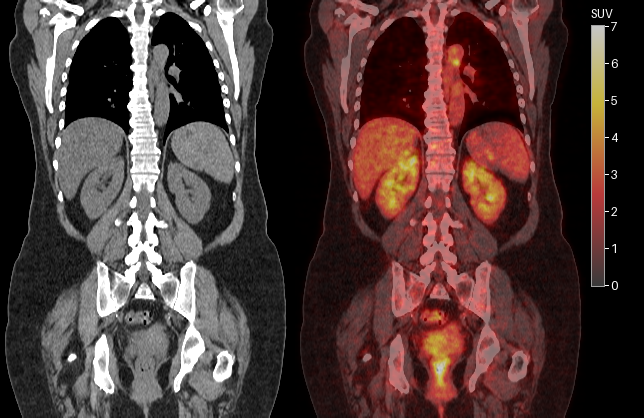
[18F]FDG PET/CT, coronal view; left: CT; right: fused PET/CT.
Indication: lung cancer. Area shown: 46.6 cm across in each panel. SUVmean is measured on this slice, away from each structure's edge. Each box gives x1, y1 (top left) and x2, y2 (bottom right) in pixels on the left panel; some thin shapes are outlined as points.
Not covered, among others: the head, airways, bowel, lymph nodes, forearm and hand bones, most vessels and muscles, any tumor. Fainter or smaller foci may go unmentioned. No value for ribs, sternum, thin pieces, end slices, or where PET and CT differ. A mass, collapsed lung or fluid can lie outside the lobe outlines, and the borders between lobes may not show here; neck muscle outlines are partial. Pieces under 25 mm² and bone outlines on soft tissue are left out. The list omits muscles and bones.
The plane lies in the back part of the trunk.
Outlined structures:
Left kidney: x1=167 y1=161 x2=211 y2=222; SUVmean 3.8
Right kidney: x1=79 y1=156 x2=123 y2=218; SUVmean 4.0
Liver: x1=59 y1=116 x2=123 y2=198; SUVmean 3.0 outside the focus
Left lower lobe: x1=163 y1=82 x2=226 y2=141; SUVmean 0.7
Right lower lobe: x1=65 y1=69 x2=131 y2=132; SUVmean 0.9
Left upper lobe: x1=152 y1=13 x2=220 y2=98; SUVmean 0.8
Right upper lobe: x1=69 y1=17 x2=130 y2=81; SUVmean 0.7
Spleen: x1=171 y1=122 x2=233 y2=183; SUVmean 2.3
Aorta: x1=153 y1=45 x2=169 y2=125; SUVmean 2.5 away from the focus
Pulmonary artery: x1=170 y1=67 x2=178 y2=76
On PET there is increased uptake at x1=170 y1=167 x2=180 y2=181, x1=182 y1=174 x2=190 y2=181 and x1=191 y1=193 x2=200 y2=200, in or next to the left kidney (highest among them: peak SUV 6.3 in this picture). On PET there is increased uptake at x1=89 y1=180 x2=111 y2=192, x1=94 y1=191 x2=100 y2=207 and x1=103 y1=156 x2=121 y2=175, in or next to the right kidney (highest among them: peak SUV 6.5 in this picture).
There is a focus of increased uptake in the aorta (peak SUV 5.6 in this picture), at x1=158 y1=60 x2=162 y2=65. A focus of increased uptake lies over the liver, at x1=109 y1=152 x2=112 y2=155; peak SUV 5.1 in this picture.
There is increased uptake at x1=138 y1=354 x2=153 y2=385, x1=135 y1=347 x2=141 y2=355, x1=139 y1=336 x2=146 y2=340 and x1=134 y1=337 x2=137 y2=342 (highest among them: peak above SUV 7, the top of the scale).